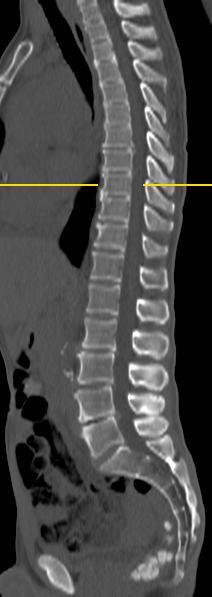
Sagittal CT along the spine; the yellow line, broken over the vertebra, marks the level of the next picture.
Level: T9.
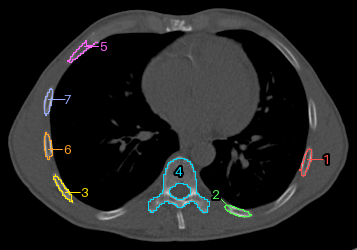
Transverse CT slice, bone window.
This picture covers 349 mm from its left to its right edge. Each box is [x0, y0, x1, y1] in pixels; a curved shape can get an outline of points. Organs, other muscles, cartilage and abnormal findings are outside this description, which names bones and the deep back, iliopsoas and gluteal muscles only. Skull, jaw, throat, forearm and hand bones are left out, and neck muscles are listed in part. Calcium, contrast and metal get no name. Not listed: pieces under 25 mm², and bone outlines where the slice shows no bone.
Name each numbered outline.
1: left 7th rib
2: left 9th rib
3: right 8th rib
4: T9 vertebra
5: right 5th rib
6: right 7th rib
7: right 6th rib
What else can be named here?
Part of T8: [177, 211, 184, 229]
Left 5th rib: [273, 42, 300, 70]
Left 6th rib: [309, 100, 315, 130]
Left 8th rib: [266, 185, 294, 213]
Right 9th rib: [98, 208, 126, 219]
Sternum: [165, 19, 191, 31]
Left deep back muscles: [186, 206, 231, 232]
Right deep back muscles: [126, 206, 175, 230]